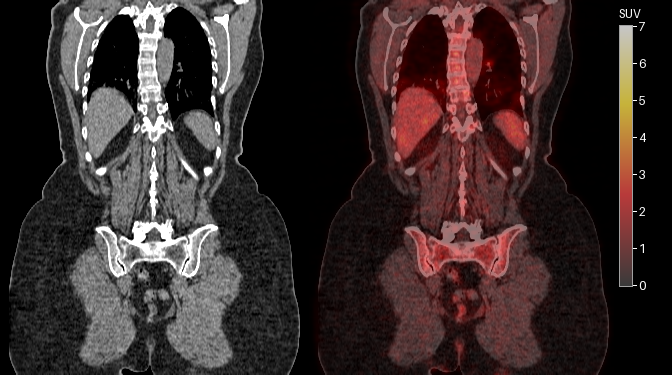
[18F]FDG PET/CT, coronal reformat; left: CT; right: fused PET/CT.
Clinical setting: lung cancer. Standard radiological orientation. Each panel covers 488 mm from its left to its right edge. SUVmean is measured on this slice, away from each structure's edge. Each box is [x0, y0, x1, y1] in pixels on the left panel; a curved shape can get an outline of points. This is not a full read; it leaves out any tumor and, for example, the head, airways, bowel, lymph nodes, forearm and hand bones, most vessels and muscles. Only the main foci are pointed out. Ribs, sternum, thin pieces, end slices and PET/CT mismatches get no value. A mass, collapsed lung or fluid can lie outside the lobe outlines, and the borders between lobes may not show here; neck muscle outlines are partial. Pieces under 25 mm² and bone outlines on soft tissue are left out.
The plane lies in the back part of the trunk.
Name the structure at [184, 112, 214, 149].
Spleen, SUVmean 2.2, similar to the liver.
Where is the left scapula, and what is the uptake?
Outline 224,13 228,15 229,68 223,91 220,91 220,86 226,78 228,68 228,43 222,24 215,21 214,17 220,17 and [233, 0, 246, 3]; SUVmean 0.9.
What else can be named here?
Right gluteus medius: [93, 234, 106, 261]; SUVmean 0.6
Right ribs: [120, 7, 132, 16] and [134, 19, 138, 27] and [97, 24, 105, 36] and [138, 32, 139, 36] and [91, 41, 96, 51] and [87, 58, 92, 66] and [84, 73, 87, 83] and [82, 86, 86, 96] and [82, 103, 85, 113] and [137, 103, 140, 110] and [134, 126, 139, 130] and [81, 127, 85, 140] and [85, 152, 90, 160] and [95, 169, 104, 175]
Right ilium: [95, 227, 122, 276]; SUVmean 1.8
Left gluteus maximus: [168, 257, 240, 365]; SUVmean 0.7
Vertebrae (parts of 16 levels): [145, 2, 153, 10] and [152, 4, 166, 18] and [132, 6, 148, 18] and [138, 19, 159, 35] and [140, 36, 157, 48] and [138, 49, 155, 61] and [138, 62, 155, 74] and [138, 75, 159, 89] and [140, 88, 161, 102] and [156, 103, 162, 113] and [142, 105, 146, 113] and [142, 116, 165, 141] and [151, 146, 155, 156] and [150, 163, 156, 175] and [151, 174, 155, 190] and [149, 191, 155, 203] and [151, 202, 155, 218] and [134, 219, 171, 235] and [140, 221, 145, 226] and [163, 221, 167, 226]; SUVmean 2.1
Left gluteus medius: [201, 232, 222, 267]; SUVmean 0.6
Left ilium: outline 210,223 211,225 216,225 217,228 209,231 200,244 198,267 194,275 182,275 184,264 188,260 189,234; SUVmean 1.9
Left lower lobe: [165, 56, 210, 117] and [209, 109, 212, 115]; SUVmean 0.8, well below the liver
Right upper lobe: [93, 15, 137, 65]; SUVmean 0.6, well below the liver
Aorta: [156, 37, 174, 83]; SUVmean 1.6, below the liver
Sacrum: [119, 229, 187, 273]; SUVmean 1.8
Left upper lobe: [164, 7, 211, 76]; SUVmean 0.6, well below the liver
Left deep back muscles: [157, 144, 191, 224] and [152, 0, 167, 6]; SUVmean 0.9
Left ribs: [167, 4, 175, 10] and [160, 19, 163, 27] and [201, 22, 209, 35] and [209, 37, 214, 48] and [212, 49, 216, 59] and [212, 62, 216, 72] and [212, 77, 216, 87] and [212, 97, 214, 110] and [163, 103, 167, 110] and [215, 122, 219, 134] and [166, 122, 172, 128] and [217, 148, 219, 158] and [180, 157, 198, 179] and [205, 167, 212, 175]
Right scapula: outline 76,7 82,22 90,24 101,17 98,23 86,28 81,39 76,62 77,89 75,87 74,67 82,35 82,26 74,16
Liver: [86, 88, 132, 156]; SUVmean 2.2
Right deep back muscles: [112, 141, 150, 228] and [129, 0, 145, 8]; SUVmean 0.8
Right gluteus maximus: [71, 247, 132, 363]; SUVmean 0.6
Right lower lobe: [90, 51, 137, 89]; SUVmean 0.7, well below the liver